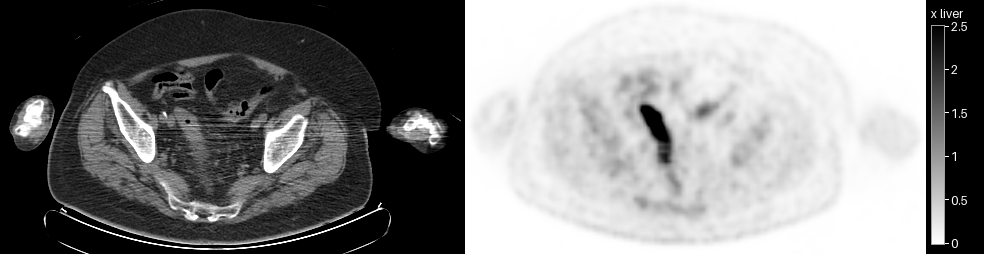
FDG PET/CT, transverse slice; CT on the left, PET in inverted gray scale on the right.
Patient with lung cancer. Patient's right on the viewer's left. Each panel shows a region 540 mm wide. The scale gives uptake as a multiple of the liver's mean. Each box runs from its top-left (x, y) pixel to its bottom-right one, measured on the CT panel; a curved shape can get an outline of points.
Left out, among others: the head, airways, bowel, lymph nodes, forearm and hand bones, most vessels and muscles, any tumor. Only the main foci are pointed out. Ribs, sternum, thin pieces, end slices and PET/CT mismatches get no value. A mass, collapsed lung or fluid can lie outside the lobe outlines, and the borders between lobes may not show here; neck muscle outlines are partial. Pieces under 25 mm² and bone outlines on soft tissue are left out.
Pelvis.
Anatomy and uptake:
Left iliac artery: (259, 114) to (266, 121)
Right iliac artery: (160, 112) to (165, 120)
Left iliac vein: (251, 119) to (260, 129)
Right iliac vein: (165, 116) to (174, 127)
Left gluteus maximus: outline (312, 177) (328, 179) (316, 190) (297, 200) (251, 218) (241, 217) (245, 209) (277, 189); about 0.3 x liver
Right gluteus maximus: outline (87, 159) (124, 170) (161, 196) (168, 211) (162, 212) (120, 194) (87, 171) (84, 164); about 0.4 x liver
Left gluteus medius: (279, 123) to (344, 182); about 0.4 x liver
Right gluteus medius: (79, 103) to (135, 169); about 0.4 x liver
Left gluteus minimus: outline (319, 117) (328, 122) (315, 146) (304, 156) (285, 166) (285, 162) (305, 143) (312, 122); about 0.2 x liver
Right gluteus minimus: outline (101, 97) (107, 100) (114, 120) (131, 145) (134, 155) (119, 144) (108, 130) (99, 104); about 0.4 x liver
Left iliopsoas muscle: (266, 101) to (310, 130); about 0.3 x liver
Right iliopsoas muscle: outline (121, 89) (126, 90) (155, 116) (157, 121) (154, 127) (146, 125) (121, 99); about 0.5 x liver
Left iliac bone: (264, 115) to (306, 172); about 0.7 x liver
Right iliac bone: outline (107, 83) (134, 114) (151, 127) (154, 156) (150, 162) (140, 158) (122, 133) (111, 98) (103, 89); about 0.7 x liver
Sacrum: outline (169, 191) (185, 204) (195, 202) (224, 208) (238, 203) (240, 207) (232, 217) (222, 215) (211, 221) (204, 213) (199, 213) (196, 218) (188, 219) (184, 210) (171, 207); about 0.7 x liver
There is also increased uptake at (175, 105) to (204, 149) and (196, 152) to (202, 161) (brightest of these: peak above the display maximum of 2.5 x liver).